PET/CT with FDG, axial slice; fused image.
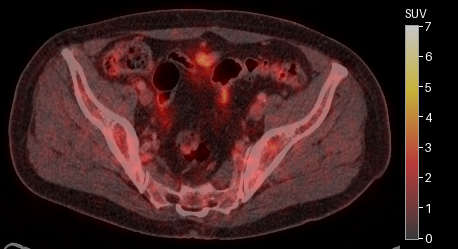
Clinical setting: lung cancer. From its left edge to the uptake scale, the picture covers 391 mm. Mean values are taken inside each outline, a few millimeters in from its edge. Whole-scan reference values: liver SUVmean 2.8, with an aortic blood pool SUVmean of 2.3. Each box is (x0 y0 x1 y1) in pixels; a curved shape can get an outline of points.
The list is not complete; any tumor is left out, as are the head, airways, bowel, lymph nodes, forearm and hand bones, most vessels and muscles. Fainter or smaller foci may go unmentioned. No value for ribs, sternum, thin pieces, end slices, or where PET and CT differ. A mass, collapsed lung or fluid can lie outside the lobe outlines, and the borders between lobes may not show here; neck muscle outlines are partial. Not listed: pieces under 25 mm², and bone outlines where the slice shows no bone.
Pelvis.
Left iliac artery at (257 91 266 101). The right iliac artery is at (137 81 144 89). The left iliac vein is at (250 101 263 120). Right iliac vein at (139 88 152 104). The left gluteus maximus is at outline 345,167 352,168 353,175 340,191 284,204 253,220 240,223 234,218 239,208 282,182, SUVmean 0.6. Right gluteus maximus outline 31,141 38,142 54,155 106,171 144,196 150,204 149,214 140,214 102,195 43,177 31,161 28,152: SUVmean 0.7. The left gluteus medius is at outline 353,90 360,91 363,99 360,144 355,155 335,166 280,174 299,151 320,141 337,126, SUVmean 0.8. The right gluteus medius is at outline 45,73 52,73 55,78 56,97 64,118 112,164 84,155 62,154 39,140 34,126 37,87, SUVmean 0.8. Left gluteus minimus outline 344,79 349,84 349,94 333,126 320,140 293,149 299,139 309,135 324,120 334,90: SUVmean 0.8. The right gluteus minimus is at outline 60,62 66,67 76,104 98,128 102,143 97,143 80,129 63,106 56,75, SUVmean 0.8. Left iliopsoas (262 70 329 127): SUVmean 0.8. Right iliopsoas (82 59 135 117): SUVmean 0.8. Left ilium, outline 334,62 346,68 347,72 336,84 323,120 309,134 290,145 283,158 244,200 242,176 247,169 251,148 267,131 307,114 327,84, SUVmean 1.6. The right ilium is at outline 65,48 72,51 96,100 132,125 138,141 139,164 144,173 141,186 136,186 131,180 100,128 80,107 70,67 62,54, SUVmean 1.6. The sacrum is at (144 173 243 217), SUVmean 1.4.